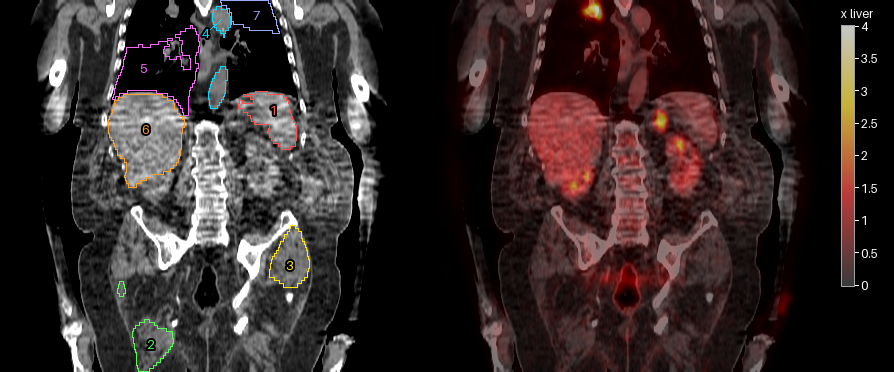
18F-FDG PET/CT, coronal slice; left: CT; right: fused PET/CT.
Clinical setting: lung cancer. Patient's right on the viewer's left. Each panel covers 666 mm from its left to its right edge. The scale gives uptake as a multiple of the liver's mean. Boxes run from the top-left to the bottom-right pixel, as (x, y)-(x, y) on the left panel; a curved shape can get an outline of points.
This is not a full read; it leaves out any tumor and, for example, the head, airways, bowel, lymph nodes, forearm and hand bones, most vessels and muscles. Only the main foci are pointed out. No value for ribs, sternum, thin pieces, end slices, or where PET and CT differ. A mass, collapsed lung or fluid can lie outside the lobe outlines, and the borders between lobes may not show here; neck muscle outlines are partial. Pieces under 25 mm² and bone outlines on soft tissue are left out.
The plane lies in the middle of the trunk.
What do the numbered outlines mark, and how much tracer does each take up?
1: spleen, mean uptake 0.7 times the liver's
2: right gluteus maximus, mean uptake 0.2 times the liver's
3: left gluteus medius, mean uptake 0.2 times the liver's
4: aorta, mean uptake 0.7 times the liver's
5: right lower lobe, mean uptake 0.2 times the liver's
6: liver, here 1.0 times the whole liver's mean
7: left upper lobe, mean uptake 0.2 times the liver's
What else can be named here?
Right adrenal gland: (183, 128)-(186, 137)
Left kidney: (245, 138)-(279, 196); mean uptake 1.2 times the liver's
Right kidney: (143, 172)-(172, 199); mean uptake 1.5 times the liver's
Left lower lobe: (226, 22)-(296, 99); mean uptake 0.2 times the liver's
Right middle lobe: (143, 44)-(149, 46)
Right upper lobe: (126, 0)-(193, 46); mean uptake 0.2 times the liver's
Left gluteus maximus: (247, 325)-(281, 368); mean uptake 0.2 times the liver's
Right gluteus medius: (113, 216)-(148, 280); mean uptake 0.3 times the liver's
Left gluteus minimus: (263, 253)-(269, 258)
Left psoas: (225, 153)-(242, 208); mean uptake 0.3 times the liver's
Left iliacus: (249, 225)-(277, 243); mean uptake 0.3 times the liver's
Right psoas: (174, 156)-(190, 205); mean uptake 0.3 times the liver's
Right iliacus: (147, 219)-(164, 230)
Left ilium: outline (285, 209) (289, 209) (296, 224) (291, 224) (287, 230) (279, 234) (276, 240) (272, 241) (270, 246) (262, 250) (258, 271) (250, 280) (248, 269) (240, 262) (239, 258) (243, 244) (257, 247) (258, 244) (266, 244) (267, 241) (270, 241) (273, 234) (276, 234) (280, 227) (281, 216); mean uptake 0.4 times the liver's
Left hip bone: (232, 281)-(248, 308)
Left ischium: (234, 316)-(247, 333)
Right ilium: outline (132, 206) (140, 206) (142, 221) (149, 231) (153, 231) (154, 234) (166, 234) (169, 231) (171, 234) (175, 262) (172, 262) (167, 268) (160, 268) (158, 247) (155, 241) (148, 237) (141, 225) (133, 218); mean uptake 0.6 times the liver's
Right ischium: (171, 322)-(176, 327)
Sacrum: outline (190, 231) (200, 234) (201, 238) (224, 238) (225, 243) (191, 243) (179, 258) (176, 258) (172, 234) (175, 234) (179, 241) (187, 241) (190, 237) and (238, 241)-(243, 255)
Left femur: (287, 294)-(291, 302)
Left humerus: (351, 75)-(367, 99); mean uptake 0.3 times the liver's
Right humerus: (47, 59)-(65, 87); mean uptake 0.3 times the liver's
Left scapula: (294, 0)-(302, 18)
Right scapula: (106, 0)-(114, 15)
Vertebrae (parts of 7 levels): (195, 0)-(211, 15) and (196, 122)-(216, 127) and (192, 128)-(221, 149) and (192, 153)-(222, 171) and (194, 172)-(225, 193) and (195, 194)-(226, 212) and (191, 216)-(225, 237); mean uptake 0.8 times the liver's
Right ribs: (124, 9)-(130, 18) and (120, 25)-(124, 33) and (117, 41)-(124, 52) and (114, 59)-(119, 71) and (108, 84)-(113, 99) and (102, 116)-(106, 127) and (109, 150)-(112, 155)
Left ribs: (272, 0)-(280, 12) and (280, 19)-(286, 27) and (284, 34)-(291, 46) and (288, 53)-(295, 65) and (293, 72)-(299, 87) and (301, 100)-(305, 112) and (302, 131)-(305, 143)
Increased uptake in or close to the left kidney lies at (255, 141)-(262, 149); peak uptake 2.9 times the liver's mean. On PET there is increased uptake at (150, 181)-(156, 187) and (164, 172)-(168, 180), in or next to the right kidney (brightest of these: peak uptake 2.6 times the liver's mean).
There is a focus of increased uptake in the right lung field, in or next to the right upper lobe (peak above 4 times the liver's mean, the top of the scale), at (161, 0)-(183, 21).
There is increased uptake at (236, 113)-(245, 127) (peak uptake 3.2 times the liver's mean).